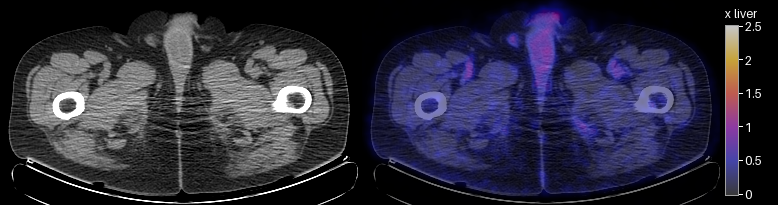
FDG PET/CT, axial view; left: CT; right: fused PET/CT.
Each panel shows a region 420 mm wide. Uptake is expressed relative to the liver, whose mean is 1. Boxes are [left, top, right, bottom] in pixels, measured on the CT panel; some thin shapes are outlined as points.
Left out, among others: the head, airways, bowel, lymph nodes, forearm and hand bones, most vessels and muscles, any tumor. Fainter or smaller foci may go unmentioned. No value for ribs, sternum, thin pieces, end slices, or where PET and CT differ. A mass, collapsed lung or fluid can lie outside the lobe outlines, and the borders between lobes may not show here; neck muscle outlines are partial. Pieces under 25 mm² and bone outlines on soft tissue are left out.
Level of the upper thighs, below the pelvic bones.
Left gluteus maximus, [230, 127, 297, 173], mean uptake 0.3 times the liver's. Right gluteus maximus [55, 133, 116, 168]: mean uptake 0.3 times the liver's. Left femur [271, 86, 311, 113]: mean uptake 0.4 times the liver's. Right femur [52, 91, 84, 119]: mean uptake 0.4 times the liver's.